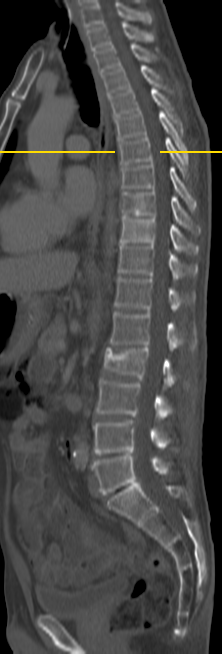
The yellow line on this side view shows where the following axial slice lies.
The line runs through the body of T7.
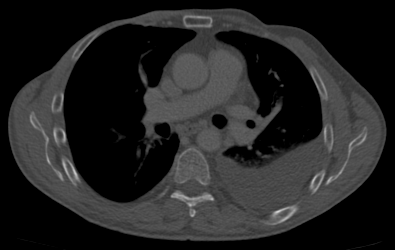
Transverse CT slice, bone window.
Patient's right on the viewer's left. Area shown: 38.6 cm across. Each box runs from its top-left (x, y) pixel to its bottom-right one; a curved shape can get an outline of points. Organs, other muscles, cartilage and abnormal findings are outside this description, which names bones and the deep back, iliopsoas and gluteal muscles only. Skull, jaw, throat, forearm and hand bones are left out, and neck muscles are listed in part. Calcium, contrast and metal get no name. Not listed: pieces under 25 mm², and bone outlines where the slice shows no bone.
The part of T6 is at (190, 208) to (195, 216). T7 vertebra at (174, 148) to (209, 185) and (171, 192) to (213, 205). Left 4th rib at (311, 68) to (327, 99). Left 5th rib: (324, 125) to (332, 151). The left 6th rib is at (310, 171) to (323, 193). Left 7th rib: (261, 205) to (297, 224). Right 4th rib at (71, 31) to (96, 61). The right 5th rib is at (51, 94) to (63, 113). Right 6th rib at (54, 128) to (66, 145). Right 7th rib: (62, 159) to (80, 185). Sternum at (183, 15) to (212, 26). Left scapula at outline (364, 128) (366, 129) (365, 139) (352, 149) (341, 173) (335, 179) (326, 183) (327, 179) (341, 168) (347, 158) (350, 142). Right scapula at outline (31, 113) (34, 114) (48, 137) (48, 157) (51, 164) (61, 173) (62, 179) (46, 159) (44, 136) (31, 124). Left deep back muscles: (198, 205) to (238, 227). Right deep back muscles: (145, 200) to (186, 222).